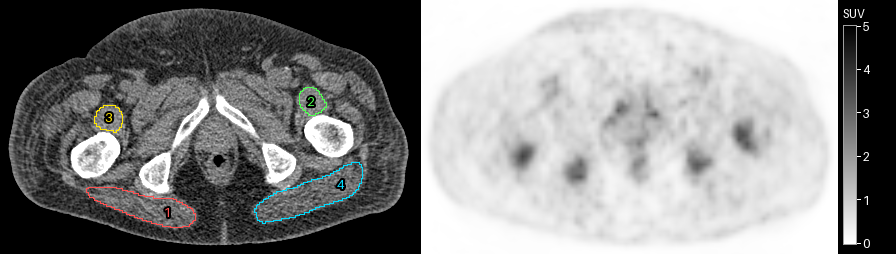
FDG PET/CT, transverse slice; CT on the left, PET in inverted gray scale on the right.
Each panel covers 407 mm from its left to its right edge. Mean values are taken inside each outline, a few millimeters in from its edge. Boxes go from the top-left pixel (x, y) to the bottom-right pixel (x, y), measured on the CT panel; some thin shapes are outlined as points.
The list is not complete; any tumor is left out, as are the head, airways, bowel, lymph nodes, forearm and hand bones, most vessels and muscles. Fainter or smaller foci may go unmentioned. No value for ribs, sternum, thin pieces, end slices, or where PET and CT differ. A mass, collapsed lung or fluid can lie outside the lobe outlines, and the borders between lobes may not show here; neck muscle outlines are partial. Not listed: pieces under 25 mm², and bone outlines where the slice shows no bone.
Pelvis.
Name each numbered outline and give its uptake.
1: right gluteus maximus, mean SUV 0.6
2: left iliopsoas muscle, mean SUV 0.8
3: right iliopsoas muscle, mean SUV 0.8
4: left gluteus maximus, mean SUV 0.6
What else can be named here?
Left ischium and pubis: outline (217, 93) (250, 122) (259, 142) (276, 145) (295, 158) (295, 167) (287, 177) (278, 183) (266, 181) (270, 170) (262, 148) (217, 109); mean SUV 2.1
Right ischium and pubis: outline (202, 98) (209, 105) (207, 112) (170, 155) (169, 189) (156, 192) (145, 186) (139, 175) (143, 165) (171, 149) (183, 119) (196, 109); mean SUV 2.2
Left femur: (304, 115) to (352, 157); mean SUV 2.0
Right femur: (71, 132) to (119, 177); mean SUV 1.8